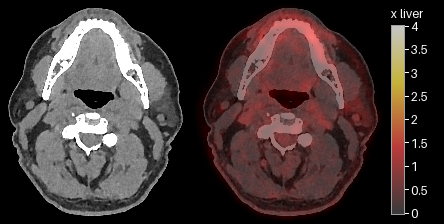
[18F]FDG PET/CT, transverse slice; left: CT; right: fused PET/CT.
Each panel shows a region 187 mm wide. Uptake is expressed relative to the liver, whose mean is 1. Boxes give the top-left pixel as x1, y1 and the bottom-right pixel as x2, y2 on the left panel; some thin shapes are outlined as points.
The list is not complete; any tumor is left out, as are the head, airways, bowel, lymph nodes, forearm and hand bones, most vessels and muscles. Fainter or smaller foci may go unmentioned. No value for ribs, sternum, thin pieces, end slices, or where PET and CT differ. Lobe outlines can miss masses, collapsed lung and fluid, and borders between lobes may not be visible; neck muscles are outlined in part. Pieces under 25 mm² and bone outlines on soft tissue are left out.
Level of the upper cervical spine.
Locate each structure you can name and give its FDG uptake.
Cervical vertebrae (parts of two levels): x1=88 y1=114 x2=97 y2=117 and x1=62 y1=114 x2=117 y2=157; mean uptake 0.5 times the liver's